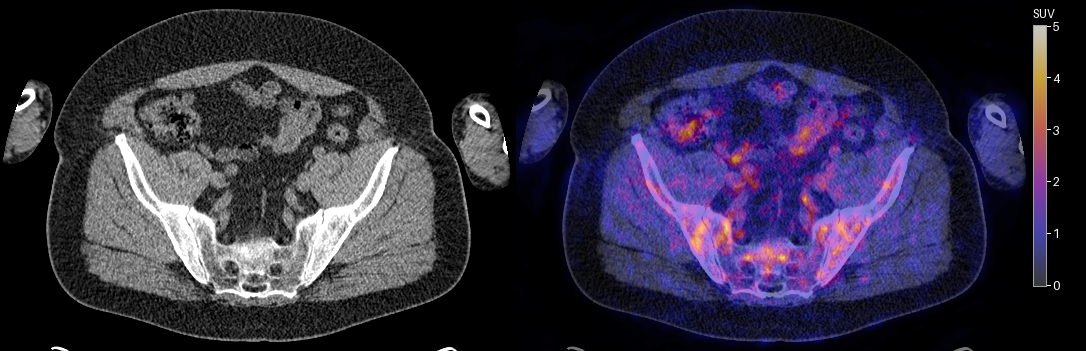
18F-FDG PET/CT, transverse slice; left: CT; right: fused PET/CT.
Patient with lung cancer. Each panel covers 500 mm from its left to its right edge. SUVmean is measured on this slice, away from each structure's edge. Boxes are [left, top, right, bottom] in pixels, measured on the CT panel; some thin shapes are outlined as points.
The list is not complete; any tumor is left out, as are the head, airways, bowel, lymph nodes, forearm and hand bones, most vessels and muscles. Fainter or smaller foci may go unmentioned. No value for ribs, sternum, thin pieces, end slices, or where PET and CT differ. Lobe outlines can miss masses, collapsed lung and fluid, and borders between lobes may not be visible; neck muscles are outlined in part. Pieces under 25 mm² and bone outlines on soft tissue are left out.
The slice passes through the pelvis.
| Structure | Location | Uptake |
|---|---|---|
| left iliac artery | [312, 148, 322, 157] | - |
| right iliac artery | [224, 166, 236, 174] | - |
| left iliac vein | [297, 172, 310, 190] | - |
| right iliac vein | [211, 172, 225, 188] | - |
| left gluteus maximus | [314, 248, 433, 299] | SUVmean 0.7 |
| right gluteus maximus | [83, 244, 197, 299] | SUVmean 0.5 |
| left gluteus medius | [345, 161, 431, 257] | SUVmean 0.8 |
| right gluteus medius | [84, 158, 171, 256] | SUVmean 0.9 |
| left gluteus minimus | outline 398,154 410,155 410,168 400,181 388,210 374,219 365,220 385,191 392,158 | SUVmean 0.9 |
| right gluteus minimus | outline 112,149 119,155 131,190 156,222 132,210 118,193 106,160 107,152 | SUVmean 1.3 |
| left iliopsoas | [308, 140, 388, 205] | SUVmean 1.1 |
| right iliopsoas | [135, 143, 208, 202] | SUVmean 1.2 |
| left ilium | outline 389,148 397,150 391,158 382,194 373,208 353,224 336,253 308,284 306,271 323,212 354,200 | SUVmean 2.0 |
| right ilium | outline 120,134 125,135 148,185 164,200 187,206 187,223 193,232 197,259 202,268 197,279 184,265 160,218 135,194 123,155 115,142 115,137 | SUVmean 1.9 |
| sacrum | [188, 211, 320, 297] | SUVmean 1.8 |